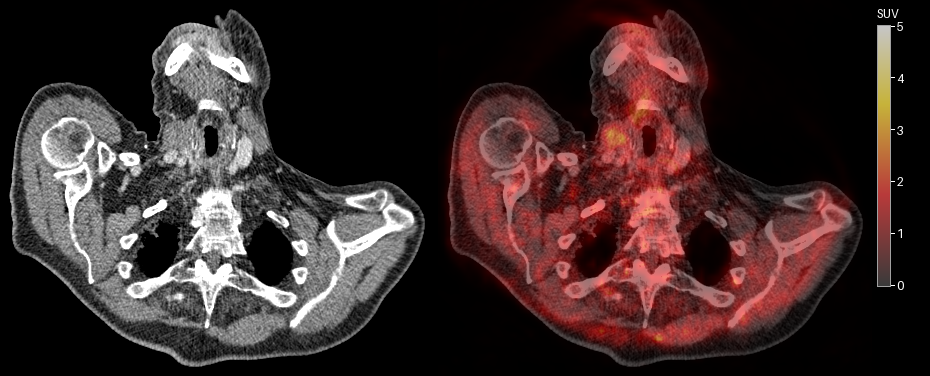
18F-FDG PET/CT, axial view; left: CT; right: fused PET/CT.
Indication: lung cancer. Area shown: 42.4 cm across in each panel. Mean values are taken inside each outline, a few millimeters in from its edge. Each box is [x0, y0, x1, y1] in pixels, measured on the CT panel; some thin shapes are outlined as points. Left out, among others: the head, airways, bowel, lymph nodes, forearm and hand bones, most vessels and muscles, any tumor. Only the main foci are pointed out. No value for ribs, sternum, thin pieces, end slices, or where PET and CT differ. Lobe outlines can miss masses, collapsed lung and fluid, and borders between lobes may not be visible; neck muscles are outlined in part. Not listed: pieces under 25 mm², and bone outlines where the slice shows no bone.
Level of the thoracic inlet.
The upper lobe of the left lung is at [249, 223, 290, 284], mean SUV 0.1. The upper lobe of the right lung is at [138, 225, 177, 274]. Left paraspinal muscles, [215, 289, 248, 324], mean SUV 1.0. Right paraspinal muscles [172, 285, 202, 321]: mean SUV 1.0. The left clavicle is at [345, 193, 371, 207]. The right clavicle is at [121, 153, 139, 165]. Right humerus, [41, 117, 94, 169], mean SUV 0.5. The left scapula is at outline 380,191 385,192 394,204 407,210 411,221 349,256 344,261 343,275 338,278 342,279 338,278 329,293 294,324 299,310 326,290 339,266 339,255 327,235 327,227 334,223 338,238 344,242 353,241 374,229 382,219 383,208 377,199 371,200 372,193, mean SUV 1.1. Right scapula, outline 100,142 116,155 120,154 120,159 117,158 105,172 94,172 92,187 78,201 73,219 75,241 89,258 93,279 90,282 88,261 74,245 67,225 70,221 64,186 54,174 83,161 96,167, mean SUV 1.2. Vertebrae (parts of four levels), [200, 192, 237, 219] and [197, 215, 237, 239] and [197, 235, 231, 256] and outline 197,260 212,275 228,263 231,270 226,276 236,275 243,282 239,288 230,284 220,286 208,324 200,285 193,281 177,281 181,272 195,268, mean SUV 1.4. Right ribs: [143, 200, 165, 216] and [121, 234, 136, 248] and [120, 262, 131, 278] and outline 179,264 179,278 163,282 145,296 134,296 127,291 134,283 156,278. The left ribs are at [267, 211, 288, 225] and [292, 240, 307, 254] and [292, 268, 307, 282] and outline 239,272 278,291 291,292 294,301 288,305 277,305 265,296 243,288 236,280.